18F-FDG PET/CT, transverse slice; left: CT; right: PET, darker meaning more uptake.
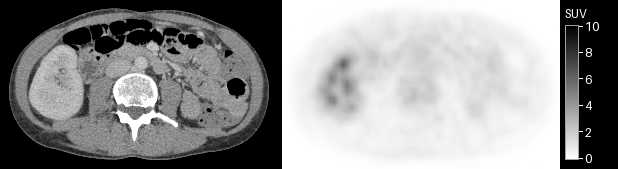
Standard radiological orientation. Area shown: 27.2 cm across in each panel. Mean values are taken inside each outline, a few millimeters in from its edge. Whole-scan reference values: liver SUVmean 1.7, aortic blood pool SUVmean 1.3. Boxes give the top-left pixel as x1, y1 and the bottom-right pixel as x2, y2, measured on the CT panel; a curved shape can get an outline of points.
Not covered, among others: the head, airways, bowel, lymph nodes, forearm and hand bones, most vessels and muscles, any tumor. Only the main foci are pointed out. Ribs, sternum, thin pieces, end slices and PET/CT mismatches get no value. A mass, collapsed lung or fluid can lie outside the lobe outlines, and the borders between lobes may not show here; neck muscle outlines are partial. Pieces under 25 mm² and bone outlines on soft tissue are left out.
The slice passes through the abdomen.
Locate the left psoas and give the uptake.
At x1=160 y1=79 x2=179 y2=113; SUVmean 0.6.
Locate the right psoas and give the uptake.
At x1=89 y1=77 x2=111 y2=110; SUVmean 0.7.
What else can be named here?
Right deep back muscles: x1=71 y1=120 x2=130 y2=153; SUVmean 0.5
Right kidney: x1=29 y1=45 x2=82 y2=118; SUVmean 3.0, above the liver
Aorta: x1=134 y1=56 x2=147 y2=69
Inferior vena cava: x1=106 y1=59 x2=130 y2=76; SUVmean 1.2, below the liver
Left deep back muscles: x1=138 y1=123 x2=200 y2=155; SUVmean 0.6
Vertebra: x1=112 y1=73 x2=157 y2=107 and outline 118,113 127,114 132,120 137,120 144,114 153,113 153,116 150,121 140,123 134,139 132,138 131,126 128,122 120,121; SUVmean 1.9
Increased uptake in or close to the right kidney lies at x1=47 y1=72 x2=53 y2=83, x1=55 y1=58 x2=66 y2=71 and x1=61 y1=79 x2=69 y2=93; highest among them: peak SUV 6.1 in this picture.